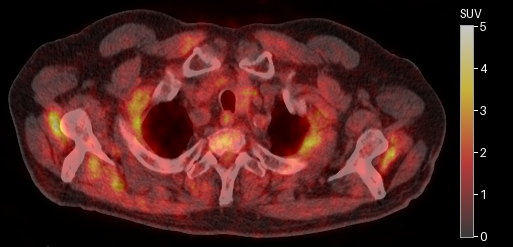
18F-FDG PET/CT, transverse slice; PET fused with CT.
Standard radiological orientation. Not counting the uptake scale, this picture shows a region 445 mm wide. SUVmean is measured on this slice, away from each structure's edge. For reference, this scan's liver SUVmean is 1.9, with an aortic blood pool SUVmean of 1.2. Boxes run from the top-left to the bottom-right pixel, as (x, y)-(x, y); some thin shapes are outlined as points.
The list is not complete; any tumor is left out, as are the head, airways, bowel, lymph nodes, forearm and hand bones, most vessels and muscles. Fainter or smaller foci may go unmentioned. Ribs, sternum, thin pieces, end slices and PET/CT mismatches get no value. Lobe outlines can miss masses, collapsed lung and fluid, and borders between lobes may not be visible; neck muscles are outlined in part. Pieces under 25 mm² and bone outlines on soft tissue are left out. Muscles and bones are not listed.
Lower neck and top of the chest.
Anatomy and uptake:
Upper lobe of the left lung: (272, 105)-(304, 153)
Upper lobe of the right lung: (143, 103)-(190, 156); mean SUV 0.6, well below the liver
Left lobe of the thyroid: (234, 76)-(252, 113); mean SUV 2.0, similar to the liver
Right lobe of the thyroid: (221, 80)-(233, 90)
There is a focus of increased uptake at the level of the lower neck or upper chest, 17 cm right of the midline, next to the right scapula (SUV up to 4.7 here), at (48, 112)-(65, 140). Focal uptake in the lower neck or upper chest, left of the midline, next to the upper lobe of the left lung, at (300, 129)-(319, 152): SUV up to 3.8 here. A focus of increased uptake lies at the level of the lower neck or upper chest, 16 cm left of the midline, next to the left scapula, at (383, 147)-(394, 165); SUV up to 3.6 here. There is a focus of increased uptake in the lower neck or upper chest, right of the midline, next to the upper lobe of the right lung (SUV up to 3.5 here), at (130, 93)-(147, 134). A focus of increased uptake lies in the lower neck or upper chest, right of the midline, at (112, 179)-(122, 190); SUV up to 3.3 here. A focus of increased uptake lies at the level of the lower neck or upper chest, 13 cm right of the midline, next to the right scapula, at (90, 158)-(97, 171); SUV up to 3.2 here.